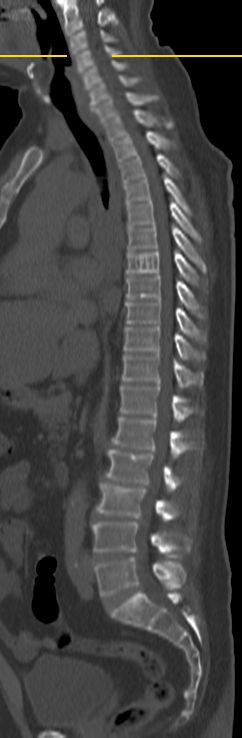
Sagittal CT along the spine; the yellow line, broken over the vertebra, marks the level of the next picture.
The slice is at C4.
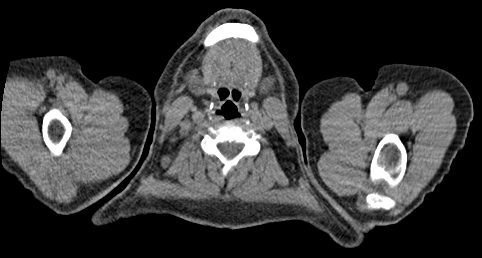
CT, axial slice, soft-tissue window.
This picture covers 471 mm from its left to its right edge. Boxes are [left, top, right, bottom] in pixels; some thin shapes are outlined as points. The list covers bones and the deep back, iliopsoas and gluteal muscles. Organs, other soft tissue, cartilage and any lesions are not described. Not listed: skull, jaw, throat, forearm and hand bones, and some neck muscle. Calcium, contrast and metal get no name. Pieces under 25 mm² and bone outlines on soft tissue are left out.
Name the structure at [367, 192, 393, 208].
Left scapula.
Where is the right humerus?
At [43, 109, 70, 154].
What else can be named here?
Left humerus: [371, 133, 406, 185]
C4: outline 232,126 259,135 254,140 259,150 254,154 243,154 223,174 223,161 204,150 201,141 204,135 212,140 217,137 209,130 211,128 216,131